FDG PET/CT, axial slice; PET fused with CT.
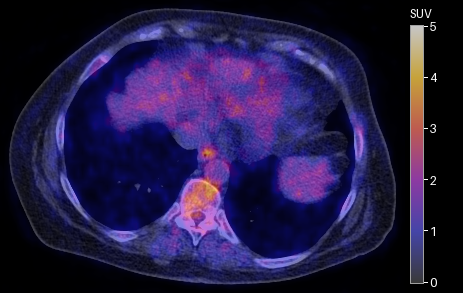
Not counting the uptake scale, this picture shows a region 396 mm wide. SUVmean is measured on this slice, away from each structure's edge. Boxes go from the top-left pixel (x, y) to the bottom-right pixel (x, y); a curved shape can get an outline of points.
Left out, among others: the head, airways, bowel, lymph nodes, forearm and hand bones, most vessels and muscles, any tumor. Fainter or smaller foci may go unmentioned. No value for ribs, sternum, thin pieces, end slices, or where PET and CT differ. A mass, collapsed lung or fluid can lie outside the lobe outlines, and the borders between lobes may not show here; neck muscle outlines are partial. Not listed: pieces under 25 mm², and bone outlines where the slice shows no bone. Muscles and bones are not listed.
Level of the lung bases and upper abdomen.
[{"structure": "liver", "location": "(109, 70) to (182, 123) and (215, 58) to (252, 86)", "uptake": "mean SUV 1.9"}, {"structure": "lower lobe of the left lung", "location": "(224, 135) to (352, 256)", "uptake": "mean SUV 0.5, well below the liver"}, {"structure": "lower lobe of the right lung", "location": "(64, 90) to (195, 229)", "uptake": "mean SUV 0.6, well below the liver"}, {"structure": "middle lobe of the right lung", "location": "(79, 41) to (155, 89)", "uptake": "mean SUV 0.5, well below the liver"}, {"structure": "upper lobe of the left lung", "location": "(329, 103) to (351, 135)"}, {"structure": "spleen", "location": "(281, 156) to (328, 200)", "uptake": "mean SUV 1.7, similar to the liver"}, {"structure": "heart muscle", "location": "(246, 109) to (300, 151)"}, {"structure": "right atrium", "location": "(193, 107) to (214, 128)"}, {"structure": "right ventricle", "location": "(223, 89) to (302, 122)"}, {"structure": "aorta", "location": "(204, 160) to (229, 183)", "uptake": "mean SUV 1.6, below the liver"}, {"structure": "IVC", "location": "(173, 123) to (208, 148)", "uptake": "mean SUV 1.2, below the liver"}]